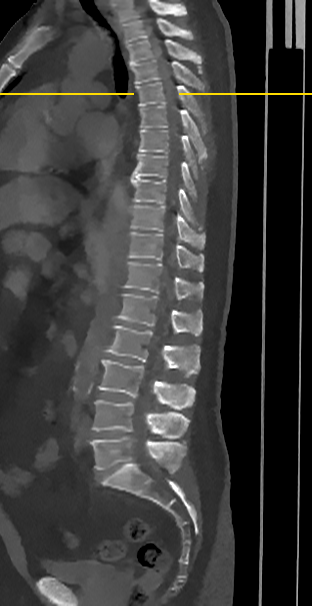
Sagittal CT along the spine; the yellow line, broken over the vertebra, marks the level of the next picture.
The slice is at T5.
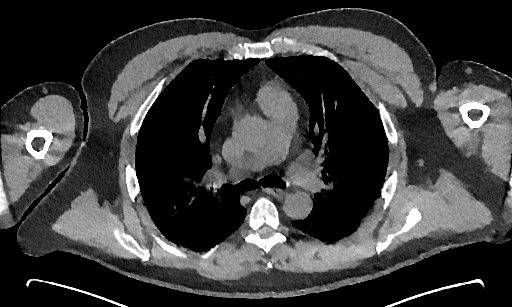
Axial CT, soft-tissue window.
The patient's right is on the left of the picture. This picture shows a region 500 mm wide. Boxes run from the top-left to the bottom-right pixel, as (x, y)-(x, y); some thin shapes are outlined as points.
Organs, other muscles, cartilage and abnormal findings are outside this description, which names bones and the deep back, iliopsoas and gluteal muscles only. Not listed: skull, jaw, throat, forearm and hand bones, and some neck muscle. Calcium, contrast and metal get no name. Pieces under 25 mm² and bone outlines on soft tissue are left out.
On this slice:
T5 vertebra: (249, 200)-(280, 228) and (245, 234)-(284, 254)
Left 3rd rib: (326, 52)-(336, 60)
Left 4th rib: (380, 104)-(396, 143)
Left 5th rib: (381, 172)-(396, 208)
Right 4th rib: outline (161, 81) (162, 85) (157, 92) (156, 99) (146, 110) (139, 129) (132, 135) (131, 127) (138, 110)
Right 5th rib: (126, 166)-(139, 200)
Right 6th rib: (182, 249)-(216, 259) and (160, 241)-(179, 254)
Sternum: (241, 42)-(272, 57)
Left humerus: (461, 102)-(490, 127)
Right humerus: (24, 129)-(51, 159)
Left scapula: outline (413, 209) (420, 212) (420, 219) (412, 227) (394, 237) (386, 248) (379, 251) (379, 244) (383, 243) (390, 235) (397, 234) (404, 227) (408, 214)
Right scapula: (116, 232)-(148, 259)
Left deep back muscles: (272, 244)-(310, 265)
Right deep back muscles: (221, 246)-(262, 266)